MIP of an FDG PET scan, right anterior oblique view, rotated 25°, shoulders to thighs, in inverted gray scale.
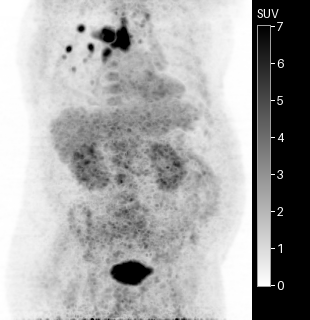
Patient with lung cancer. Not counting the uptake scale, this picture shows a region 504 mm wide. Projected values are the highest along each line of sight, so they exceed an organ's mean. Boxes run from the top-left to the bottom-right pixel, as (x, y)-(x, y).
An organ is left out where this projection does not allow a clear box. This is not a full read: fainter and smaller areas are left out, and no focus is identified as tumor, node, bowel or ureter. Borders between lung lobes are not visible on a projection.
[{"structure": "heart", "location": "(113, 62)-(188, 114)", "uptake": "peak SUV 4.1 in this picture"}, {"structure": "liver", "location": "(48, 101)-(195, 171)", "uptake": "projected value about SUV 2.8"}, {"structure": "left kidney", "location": "(142, 137)-(191, 198)", "uptake": "peak SUV 6.0 in this picture"}, {"structure": "right kidney", "location": "(65, 139)-(116, 195)", "uptake": "peak SUV 6.1 in this picture"}, {"structure": "urinary bladder", "location": "(108, 257)-(155, 290)", "uptake": "peak over SUV 7, where the scale ends"}]
Increased uptake in the chest covers (100, 16)-(132, 63) (peak over SUV 7, where the scale ends). There is a focus of increased uptake in the chest, right of the midline (peak over SUV 7, where the scale ends), at (65, 44)-(72, 53). There is a focus of increased uptake in the right lung field, in or next to the right lower lobe (peak over SUV 7, where the scale ends), at (86, 43)-(94, 54). There is a focus of increased uptake in the right lung field, in or next to the right upper lobe (peak over SUV 7, where the scale ends), at (76, 23)-(85, 33). Focal uptake in the chest, left of the midline, at (143, 12)-(150, 20): peak SUV 4.4 in this picture.